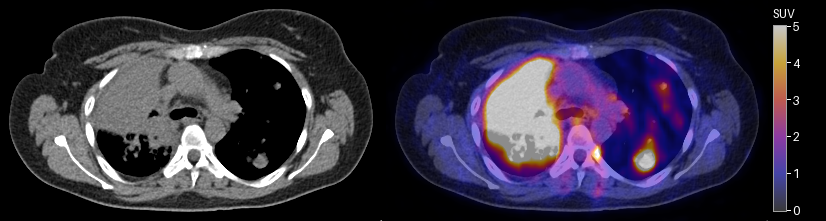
PET/CT with FDG, transverse slice; left: CT; right: fused PET/CT.
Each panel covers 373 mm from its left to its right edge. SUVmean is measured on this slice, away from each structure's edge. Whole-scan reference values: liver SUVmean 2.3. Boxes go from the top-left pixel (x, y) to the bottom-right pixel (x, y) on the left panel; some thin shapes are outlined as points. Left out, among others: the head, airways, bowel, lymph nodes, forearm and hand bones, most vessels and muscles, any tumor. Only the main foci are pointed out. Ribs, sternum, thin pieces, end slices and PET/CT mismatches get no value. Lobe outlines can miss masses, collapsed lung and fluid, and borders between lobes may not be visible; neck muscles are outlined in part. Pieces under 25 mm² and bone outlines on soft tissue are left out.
The slice passes through the chest.
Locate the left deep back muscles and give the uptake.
At (198, 171) to (225, 190); SUVmean 1.3.
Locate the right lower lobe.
Outline (98, 138) (99, 142) (112, 152) (116, 160) (123, 166) (132, 170) (137, 166) (150, 167) (151, 173) (139, 174) (136, 176) (135, 174) (127, 174) (116, 170) (107, 161) (106, 155) (102, 153) (101, 148) (99, 147).
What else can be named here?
Sternum: (183, 46) to (205, 58)
Right deep back muscles: (161, 171) to (189, 190); SUVmean 1.5
Pulmonary artery: (207, 86) to (231, 121)
Left lower lobe: (216, 132) to (297, 179); SUVmean 0.9, well below the liver
Aorta: (170, 63) to (202, 94) and (204, 115) to (225, 142); SUVmean 1.5, below the liver
Left scapula: (289, 130) to (332, 177)
Left ribs: (270, 53) to (291, 71) and (303, 89) to (311, 108) and (296, 131) to (305, 151) and (206, 147) to (237, 179) and (246, 168) to (283, 187)
Right scapula: (55, 136) to (110, 188)
Right ribs: (99, 71) to (115, 87) and (86, 97) to (94, 114) and (86, 125) to (94, 145) and (163, 149) to (181, 173) and (98, 157) to (126, 182)
Vertebrae (parts of two levels): (183, 126) to (208, 148) and (166, 142) to (195, 176) and (196, 152) to (222, 176) and (192, 171) to (198, 184)
Left upper lobe: (212, 51) to (305, 137); SUVmean 0.9, well below the liver
Increased uptake in the chest, right of the midline, next to the right lower lobe covers (98, 57) to (175, 167) (peak above SUV 5, the top of the scale). A focus of increased uptake lies in the left lung field, in or next to the left lower lobe, at (247, 139) to (270, 172); peak above SUV 5, the top of the scale. A focus of increased uptake lies in the chest, near the midline, next to the spine, at (188, 114) to (195, 124); peak SUV 3.7 in this picture.